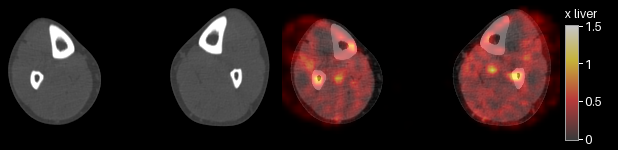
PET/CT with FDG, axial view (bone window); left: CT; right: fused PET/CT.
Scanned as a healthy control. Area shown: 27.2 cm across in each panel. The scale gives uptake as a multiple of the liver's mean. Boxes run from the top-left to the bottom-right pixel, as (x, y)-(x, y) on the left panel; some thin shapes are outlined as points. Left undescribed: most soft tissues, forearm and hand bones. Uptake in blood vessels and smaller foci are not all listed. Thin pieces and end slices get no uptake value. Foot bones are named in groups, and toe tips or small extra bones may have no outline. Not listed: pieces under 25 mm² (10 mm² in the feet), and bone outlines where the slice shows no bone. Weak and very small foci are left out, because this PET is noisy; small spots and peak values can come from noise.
The slice passes through the lower legs.
Outlined structures:
Left fibula: (230, 67)-(242, 88)
Right fibula: (30, 69)-(43, 89)
Left tibia: (198, 15)-(227, 55); about 0.3 x liver
Right tibia: (48, 24)-(74, 60); about 0.4 x liver